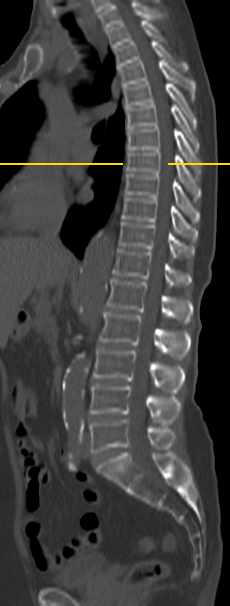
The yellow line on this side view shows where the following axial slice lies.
The slice is at T8.
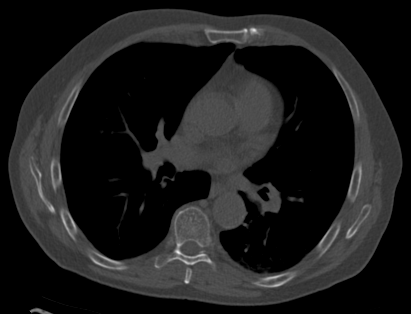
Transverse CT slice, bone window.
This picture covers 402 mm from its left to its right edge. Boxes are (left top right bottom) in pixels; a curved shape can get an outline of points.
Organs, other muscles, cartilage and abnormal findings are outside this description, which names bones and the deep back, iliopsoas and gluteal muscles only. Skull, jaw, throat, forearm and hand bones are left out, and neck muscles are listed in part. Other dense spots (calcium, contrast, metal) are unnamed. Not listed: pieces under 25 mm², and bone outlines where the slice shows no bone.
Labeled structures:
- Part of T7: (184 268 191 282)
- T8 vertebra: (155 206 215 270)
- Left 5th rib: outline 333,69 342,76 351,90 357,105 358,121 355,122 353,119 349,100
- Left 6th rib: (347 165 360 202)
- Left 7th rib: outline 336,223 338,223 338,230 334,239 318,258 319,251 316,249 318,243
- Left 8th rib: (252 273 294 287)
- Right 5th rib: outline 78,85 77,96 72,103 68,118 59,127 59,114 75,86
- Right 6th rib: (52 159 60 192)
- Right 7th rib: (61 208 77 241)
- Right 8th rib: (89 251 128 269)
- Sternum: (205 28 248 42)
- Left scapula: (346 205 370 237)
- Right scapula: outline 31,159 41,174 42,191 52,205 53,211 48,208 38,193 35,179 30,170
- Left deep back muscles: (195 265 235 287)
- Right deep back muscles: (142 262 183 282)